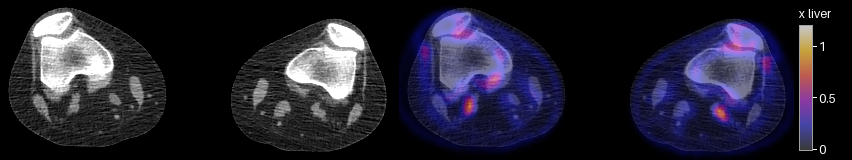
18F-FDG PET/CT, transverse slice; left: CT; right: fused PET/CT.
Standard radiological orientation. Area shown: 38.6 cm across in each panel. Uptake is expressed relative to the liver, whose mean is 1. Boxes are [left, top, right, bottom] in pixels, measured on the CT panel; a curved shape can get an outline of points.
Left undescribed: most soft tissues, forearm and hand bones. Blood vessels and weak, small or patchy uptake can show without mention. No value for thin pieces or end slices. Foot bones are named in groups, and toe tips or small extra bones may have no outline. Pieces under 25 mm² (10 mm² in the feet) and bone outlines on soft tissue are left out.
At or near the knees.
The left femur is at [286, 46, 355, 99], mean uptake 0.1 times the liver's. Right femur [41, 30, 112, 91]: mean uptake 0.1 times the liver's. Left patella, [328, 23, 363, 49], mean uptake 0.3 times the liver's. Right patella, [34, 12, 71, 36], mean uptake 0.3 times the liver's.